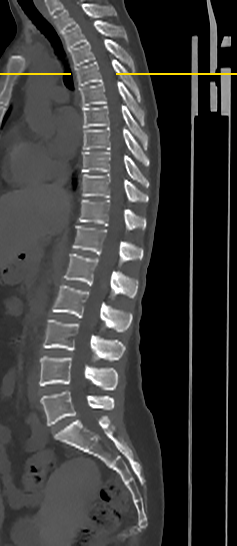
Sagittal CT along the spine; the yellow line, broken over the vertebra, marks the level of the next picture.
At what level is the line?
The slice is at T5.
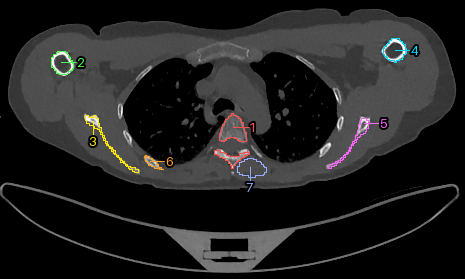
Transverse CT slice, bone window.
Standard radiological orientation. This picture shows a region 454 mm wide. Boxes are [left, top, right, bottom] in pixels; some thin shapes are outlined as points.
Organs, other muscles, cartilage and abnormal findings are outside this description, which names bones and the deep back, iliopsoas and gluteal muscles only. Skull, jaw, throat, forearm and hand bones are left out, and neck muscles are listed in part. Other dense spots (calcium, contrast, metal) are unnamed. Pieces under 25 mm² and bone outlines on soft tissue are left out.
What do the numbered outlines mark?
1: T5 vertebra
2: right humerus
3: right scapula
4: left humerus
5: left scapula
6: right 5th rib
7: left deep back muscles
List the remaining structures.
Left 2nd rib: [296, 56, 313, 69]
Left 3rd rib: [333, 89, 341, 103]
Left 4th rib: [338, 116, 343, 131]
Left 5th rib: [319, 142, 330, 157]
Left 6th rib: [250, 145, 265, 160]
Right 2nd rib: [136, 65, 150, 80]
Right 3rd rib: [117, 104, 123, 118]
Right 4th rib: [124, 130, 132, 146]
Sternum: [196, 42, 249, 59]
Right deep back muscles: [197, 158, 229, 177]